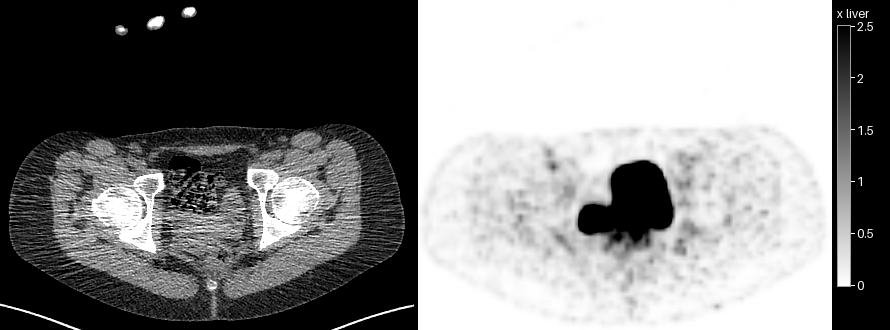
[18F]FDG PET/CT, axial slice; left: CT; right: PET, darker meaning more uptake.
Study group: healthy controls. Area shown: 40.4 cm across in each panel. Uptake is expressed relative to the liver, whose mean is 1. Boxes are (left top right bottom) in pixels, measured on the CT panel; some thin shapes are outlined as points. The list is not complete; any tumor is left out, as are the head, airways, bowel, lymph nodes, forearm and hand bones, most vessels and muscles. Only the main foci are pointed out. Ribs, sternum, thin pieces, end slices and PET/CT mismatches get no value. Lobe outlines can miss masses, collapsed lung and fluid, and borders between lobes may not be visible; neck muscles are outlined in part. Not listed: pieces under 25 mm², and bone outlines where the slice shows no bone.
Pelvic level.
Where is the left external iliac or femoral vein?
At (260 152 273 164).
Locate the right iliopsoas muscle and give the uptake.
At (100 156 128 178); about 0.3 x liver.
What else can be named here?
Bladder: (221 187 243 213); peak above the display maximum of 2.5 x liver
Left gluteus maximus: outline 346,219 353,219 358,231 355,240 344,251 259,291 229,294 226,284 235,273 250,269 272,253 295,246; about 0.2 x liver
Left iliopsoas muscle: (282 147 311 174); about 0.3 x liver
Right gluteus maximus: outline 63,230 100,246 121,250 155,269 184,276 193,289 185,297 171,297 85,265 66,254 60,245; about 0.2 x liver
Left gluteus medius: (328 204 347 226)
Left femur: (272 177 320 224); about 0.3 x liver
Right gluteus medius: (52 192 77 231); about 0.4 x liver
Right femur: (90 186 141 232); about 0.4 x liver
Left gluteus minimus: (328 192 333 204)
Right acetabulum, superior pubic ramus and ischium: (118 173 164 252); about 0.7 x liver
Right femoral artery: (126 156 134 164)
Right external iliac or femoral vein: (134 159 145 169)
Left external iliac or femoral artery: (274 150 282 158)
Coccyx or lowest sacrum: (208 281 214 289)
Left acetabulum, superior pubic ramus and ischium: outline 248,169 273,170 278,175 279,183 268,189 265,196 267,211 274,218 276,215 299,225 295,232 261,249 262,209 259,195 246,178; about 0.8 x liver
Increased uptake in or close to the bladder lies at (160 161 254 243); peak above the display maximum of 2.5 x liver. The bladder's uptake reaches beyond its CT outline.